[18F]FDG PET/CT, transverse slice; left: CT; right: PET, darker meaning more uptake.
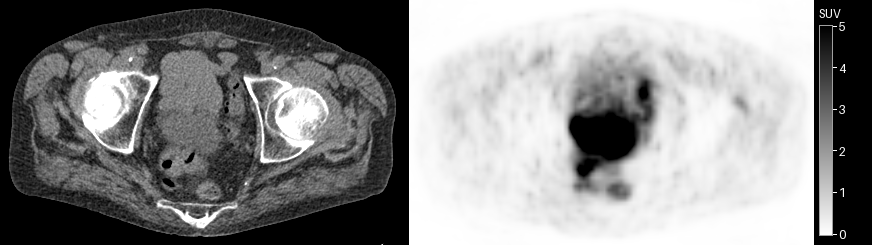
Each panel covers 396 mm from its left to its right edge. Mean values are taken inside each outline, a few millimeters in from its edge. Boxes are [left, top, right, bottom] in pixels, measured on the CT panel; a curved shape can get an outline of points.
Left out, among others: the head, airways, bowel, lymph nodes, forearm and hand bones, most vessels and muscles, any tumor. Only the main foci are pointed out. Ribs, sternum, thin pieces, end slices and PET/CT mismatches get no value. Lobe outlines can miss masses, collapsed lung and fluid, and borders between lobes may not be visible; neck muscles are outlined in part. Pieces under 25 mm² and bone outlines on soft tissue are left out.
Pelvic level.
The urinary bladder is at [159, 114, 201, 128], peak above SUV 5, the top of the scale. Left external iliac or femoral artery at [272, 54, 286, 69]. Right external iliac or femoral artery: [121, 50, 134, 61]. The left external iliac or femoral vein is at [261, 62, 272, 75]. The right external iliac or femoral vein is at [132, 56, 143, 67]. Left gluteus maximus [243, 163, 363, 215]: SUVmean 0.4. Right gluteus maximus, [38, 156, 154, 216], SUVmean 0.4. The right gluteus medius is at [30, 65, 69, 149], SUVmean 0.7. Right gluteus minimus, outline 59,66 63,70 63,99 94,137 92,142 73,132 53,101 50,82, SUVmean 0.5. Left iliopsoas [278, 60, 325, 82]: SUVmean 0.9. Right iliopsoas, [76, 48, 126, 70], SUVmean 0.7. The left ilium, acetabulum and superior pubic ramus are at [244, 76, 312, 162], SUVmean 0.5. Right ilium and acetabulum [83, 70, 159, 153]: SUVmean 0.4. Sacrum, [156, 199, 237, 227], SUVmean 0.3. The left femur is at [275, 86, 328, 139], SUVmean 0.2. Right femur [88, 86, 118, 117]: SUVmean 0.4.
Increased uptake in or close to the urinary bladder lies at [160, 106, 228, 164]; peak above SUV 5, the top of the scale.
Further areas of uptake in the abdomen or pelvis: [168, 162, 192, 177], [229, 81, 239, 102] and [196, 157, 210, 161]; brightest of these: peak above SUV 5, the top of the scale.